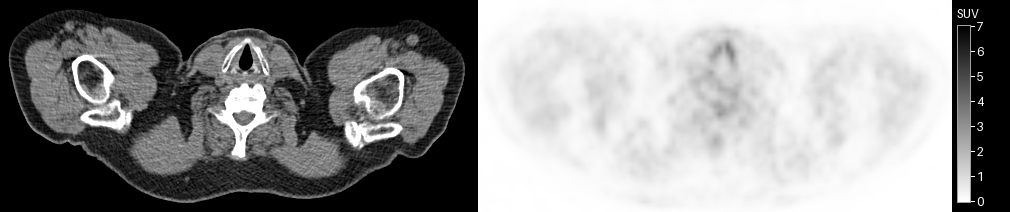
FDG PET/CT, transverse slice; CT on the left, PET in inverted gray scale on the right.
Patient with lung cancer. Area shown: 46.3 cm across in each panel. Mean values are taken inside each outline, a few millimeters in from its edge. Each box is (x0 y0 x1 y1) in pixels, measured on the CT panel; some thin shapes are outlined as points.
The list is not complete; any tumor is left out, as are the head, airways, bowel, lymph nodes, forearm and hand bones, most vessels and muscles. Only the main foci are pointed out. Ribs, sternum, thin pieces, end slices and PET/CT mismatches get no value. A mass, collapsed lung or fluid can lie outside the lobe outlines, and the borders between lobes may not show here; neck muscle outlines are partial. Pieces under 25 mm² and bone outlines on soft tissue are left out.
Level of the lower cervical spine.
On this slice:
- Left deep back muscles (part): (249 125 277 152); SUVmean 0.7
- Right deep back muscles (part): (203 124 233 150); SUVmean 0.9
- Left clavicle: (345 122 361 145)
- Right clavicle: (121 111 131 126)
- Left humerus: (354 67 403 121); SUVmean 0.3
- Right humerus: (72 55 115 106); SUVmean 0.4
- Left scapula: (359 115 401 141); SUVmean 0.4
- Right scapula: (81 99 122 127); SUVmean 0.5
- Cervical vertebrae (parts of two levels): (231 87 264 100) and outline 229,94 233,94 235,102 262,99 263,113 277,113 248,131 242,157 232,153 237,138 231,125 218,120 209,110 213,106 225,110; SUVmean 1.4